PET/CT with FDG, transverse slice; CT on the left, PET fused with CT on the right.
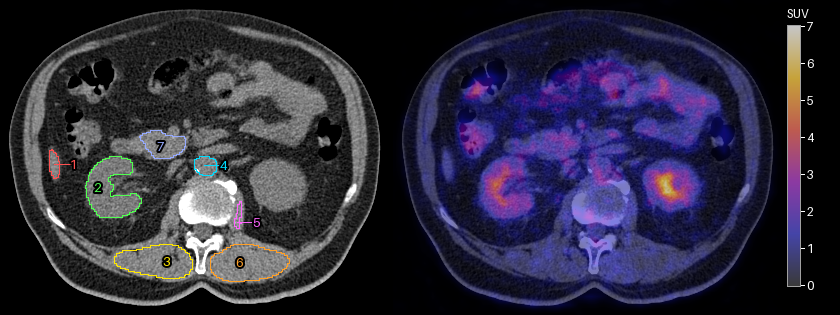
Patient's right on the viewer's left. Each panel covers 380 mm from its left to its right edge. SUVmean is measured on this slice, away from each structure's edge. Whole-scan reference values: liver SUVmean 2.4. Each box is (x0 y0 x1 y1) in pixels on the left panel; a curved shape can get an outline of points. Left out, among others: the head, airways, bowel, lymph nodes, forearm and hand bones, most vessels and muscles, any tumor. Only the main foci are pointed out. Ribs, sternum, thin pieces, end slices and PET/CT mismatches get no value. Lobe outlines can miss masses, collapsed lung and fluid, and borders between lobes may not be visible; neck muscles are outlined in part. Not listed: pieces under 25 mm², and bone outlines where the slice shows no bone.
The slice passes through the abdomen.
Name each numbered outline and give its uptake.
1: liver
2: right kidney, SUVmean 2.7, similar to the liver
3: right deep back muscles, SUVmean 0.9
4: aorta, SUVmean 1.9, below the liver
5: left psoas
6: left deep back muscles, SUVmean 0.9
7: pancreas, SUVmean 2.0, below the liver
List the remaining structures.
Left kidney: (250 159 306 211); SUVmean 3.1, above the liver
Inferior vena cava: (170 159 181 171)
Right psoas: (163 201 176 228)
Vertebrae (parts of two levels): (214 181 235 194) and outline 188,195 193,212 213,221 224,219 224,223 213,224 209,221 188,223 183,220 180,217 179,204 183,196 and (214 235 222 243) and (186 238 218 272); SUVmean 1.5
Right rib: (46 207 64 228)
Left rib: (345 184 355 200)
On PET there is increased uptake at (263 173 286 198), in or next to the left kidney (peak SUV 6.4 in this picture). Increased uptake in or close to the right kidney lies at (100 180 106 189); peak SUV 4.8 in this picture.